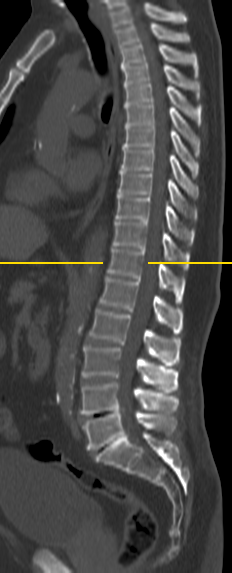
Sagittal CT along the spine; the yellow line, broken over the vertebra, marks the level of the next picture.
The line runs through the body of T12.
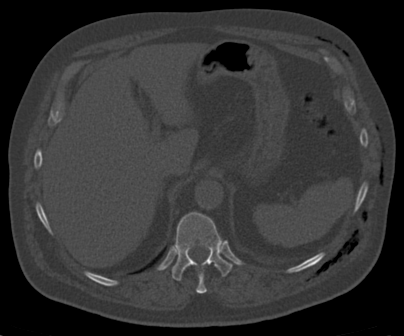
CT, axial slice, bone window.
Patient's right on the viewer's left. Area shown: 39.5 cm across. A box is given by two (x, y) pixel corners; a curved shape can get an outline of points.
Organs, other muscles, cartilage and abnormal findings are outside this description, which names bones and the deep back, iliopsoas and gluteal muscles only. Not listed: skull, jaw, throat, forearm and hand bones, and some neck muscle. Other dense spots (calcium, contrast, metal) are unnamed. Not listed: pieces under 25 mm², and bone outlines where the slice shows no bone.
[{"structure": "part of T11", "location": "(196, 274)-(206, 292)"}, {"structure": "T12 vertebra", "location": "(173, 211)-(232, 280)"}, {"structure": "left 8th rib", "location": "(345, 99)-(355, 112)"}, {"structure": "left 9th rib", "location": "(360, 128)-(367, 146)"}, {"structure": "left 10th rib", "location": "(354, 180)-(367, 210)"}, {"structure": "left 11th rib", "location": "(288, 253)-(324, 272)"}, {"structure": "left 12th rib", "location": "(222, 241)-(242, 264)"}, {"structure": "right 8th rib", "location": "(48, 108)-(59, 123)"}, {"structure": "right 9th rib", "location": "(34, 148)-(41, 167)"}, {"structure": "right 10th rib", "location": "(36, 202)-(52, 233)"}, {"structure": "right 11th rib", "location": "(83, 271)-(116, 284)"}, {"structure": "right 12th rib", "location": "(157, 247)-(175, 269)"}, {"structure": "left deep back muscles", "location": "(208, 270)-(278, 303)"}, {"structure": "right deep back muscles", "location": "(125, 273)-(193, 304)"}]